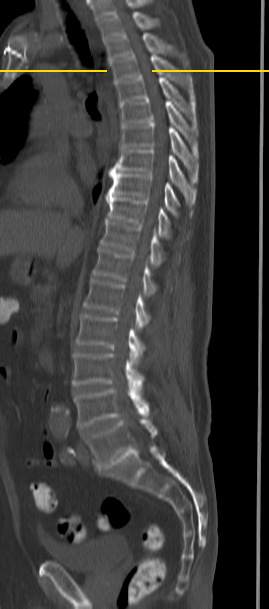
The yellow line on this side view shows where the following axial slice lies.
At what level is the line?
The slice is at T4.
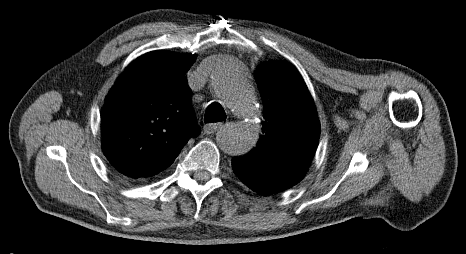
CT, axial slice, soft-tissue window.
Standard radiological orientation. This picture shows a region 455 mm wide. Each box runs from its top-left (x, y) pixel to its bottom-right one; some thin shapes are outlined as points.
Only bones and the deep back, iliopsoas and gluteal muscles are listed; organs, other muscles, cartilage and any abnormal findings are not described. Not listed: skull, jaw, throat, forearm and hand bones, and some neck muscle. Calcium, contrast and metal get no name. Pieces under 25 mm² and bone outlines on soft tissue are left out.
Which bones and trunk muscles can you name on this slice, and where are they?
T4 vertebra: (183, 141) to (218, 172) and outline (213, 180) (220, 180) (222, 185) (213, 188) (203, 198) (198, 209) (192, 192) (186, 186) (181, 186) (181, 183) (195, 181) (203, 186). Part of T5 at (161, 187) to (177, 200) and (178, 175) to (192, 185). Left 2nd rib: outline (279, 42) (292, 54) (306, 73) (311, 83) (314, 97) (298, 67) (288, 57) (275, 49). The left 3rd rib is at (315, 141) to (326, 166). Left 4th rib: (279, 190) to (302, 203). Right 2nd rib at (122, 38) to (162, 66). The right 3rd rib is at (92, 107) to (98, 134). Right 4th rib: (92, 155) to (108, 182). Right 5th rib at outline (179, 165) (181, 171) (177, 179) (158, 196) (152, 199) (124, 194) (166, 179). The sternum is at (191, 20) to (254, 49). Left humerus: (388, 90) to (421, 127). Left scapula at outline (356, 152) (363, 152) (367, 157) (367, 164) (361, 172) (347, 175) (329, 197) (308, 203) (299, 212) (295, 212) (305, 202) (328, 193) (342, 178). The right scapula is at outline (52, 145) (62, 146) (66, 150) (71, 177) (85, 190) (93, 192) (112, 216) (128, 218) (128, 222) (110, 222) (106, 219) (105, 210) (96, 198) (71, 181) (61, 161) (47, 155) (46, 149). Left deep back muscles: (204, 194) to (238, 219). Right deep back muscles at (161, 192) to (194, 219).